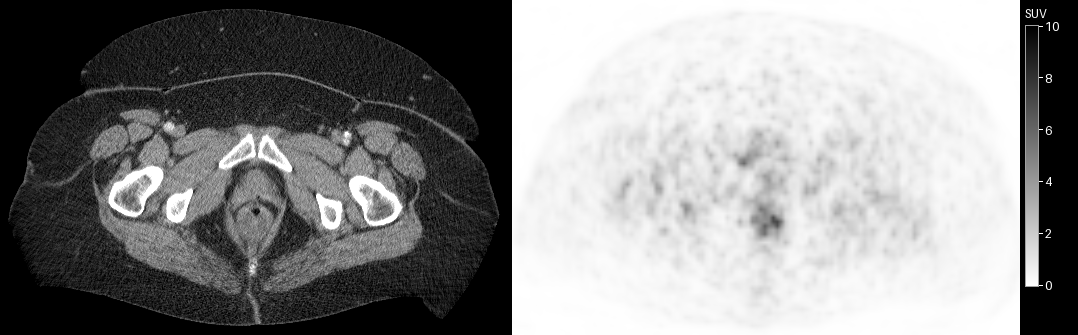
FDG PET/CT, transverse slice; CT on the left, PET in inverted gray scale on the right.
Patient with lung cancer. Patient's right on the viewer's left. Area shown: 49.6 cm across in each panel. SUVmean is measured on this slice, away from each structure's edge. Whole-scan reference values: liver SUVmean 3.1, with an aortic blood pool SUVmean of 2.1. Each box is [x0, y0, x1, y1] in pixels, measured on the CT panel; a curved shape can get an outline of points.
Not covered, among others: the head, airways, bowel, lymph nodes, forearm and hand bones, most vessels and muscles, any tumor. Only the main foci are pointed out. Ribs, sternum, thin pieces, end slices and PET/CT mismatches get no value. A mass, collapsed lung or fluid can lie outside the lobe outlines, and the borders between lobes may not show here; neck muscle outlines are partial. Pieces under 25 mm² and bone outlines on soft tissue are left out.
The slice passes through the pelvis.
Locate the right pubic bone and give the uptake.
At [218, 133, 254, 169]; SUVmean about 3.4.
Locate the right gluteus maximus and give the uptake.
At [108, 218, 231, 289]; SUVmean about 0.8.
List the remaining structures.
Left ischium: [317, 193, 341, 229]; SUVmean about 2.1
Left femur: [349, 175, 400, 225]; SUVmean about 1.7
Right femur: [109, 166, 163, 216]; SUVmean about 1.6
Coccyx or lowest sacrum: [249, 264, 254, 272]
Left pubic bone: [258, 133, 291, 172]; SUVmean about 2.0
Right ischium: [166, 189, 191, 222]; SUVmean about 2.6
Left iliopsoas: [351, 149, 373, 172]; SUVmean about 1.1
Right iliopsoas: [141, 136, 167, 162]; SUVmean about 1.3
Right femoral artery: [164, 123, 173, 129]
Left gluteus maximus: [269, 216, 417, 291]; SUVmean about 1.0
There is also increased uptake at [249, 215, 269, 234] and [247, 207, 253, 214] (highest among them: peak SUV 7.1 in this picture), outside the named organs.